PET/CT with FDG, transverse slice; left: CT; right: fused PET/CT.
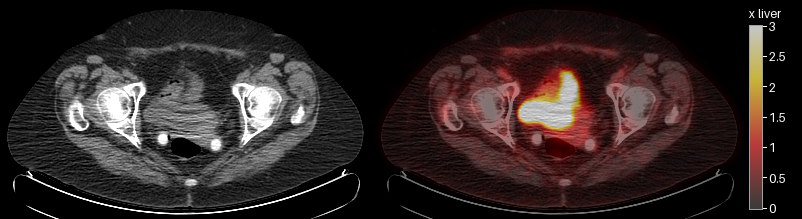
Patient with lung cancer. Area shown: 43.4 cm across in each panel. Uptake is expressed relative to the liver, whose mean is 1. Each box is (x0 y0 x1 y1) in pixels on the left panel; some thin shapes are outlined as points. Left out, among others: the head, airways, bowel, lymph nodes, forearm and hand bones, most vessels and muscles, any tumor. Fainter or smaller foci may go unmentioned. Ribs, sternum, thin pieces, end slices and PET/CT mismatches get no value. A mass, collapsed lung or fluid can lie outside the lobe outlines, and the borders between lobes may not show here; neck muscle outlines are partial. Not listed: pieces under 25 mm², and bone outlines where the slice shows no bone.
Pelvis.
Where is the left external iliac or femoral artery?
At (244 71 249 76).
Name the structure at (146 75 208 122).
Urinary bladder, peak above 3 times the liver's mean, the top of the scale.
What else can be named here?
Right gluteus medius: (64 96 67 106)
Left hip bone around the acetabulum: outline 236,84 253,86 247,105 256,115 271,120 266,128 244,144 241,143 245,131 244,116 233,92; mean uptake 0.4 times the liver's
Right femur: (94 87 129 123) and (68 102 87 129); mean uptake 0.2 times the liver's
Coccyx or lowest sacrum: (185 180 196 185)
Right gluteus maximus: outline 71,134 103,140 150,162 164,173 166,183 146,183 108,169 77,146 71,140; mean uptake 0.3 times the liver's
Right hip bone around the acetabulum: (109 83 144 146); mean uptake 0.5 times the liver's
Right iliopsoas: (102 66 124 83)
Left femur: (248 86 281 120) and (292 108 303 122); mean uptake 0.1 times the liver's
Right external iliac or femoral artery: (123 70 130 76)
Left gluteus minimus: (289 80 295 104)
Right external iliac or femoral vein: (130 74 137 80)
Left external iliac or femoral vein: (236 74 244 82)
Left gluteus maximus: outline 306,124 311,125 309,134 270,165 240,179 226,183 214,182 215,175 236,157; mean uptake 0.3 times the liver's
Left iliopsoas: (248 63 275 84); mean uptake 0.2 times the liver's